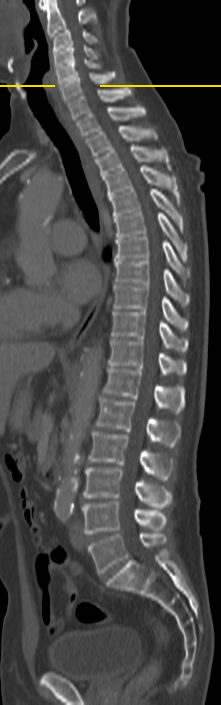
The yellow line on this side view shows where the following axial slice lies.
The slice is at C6.
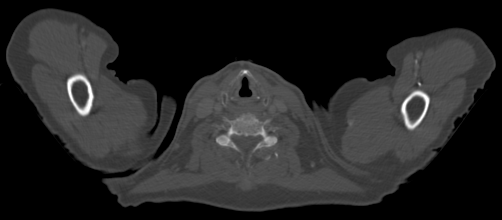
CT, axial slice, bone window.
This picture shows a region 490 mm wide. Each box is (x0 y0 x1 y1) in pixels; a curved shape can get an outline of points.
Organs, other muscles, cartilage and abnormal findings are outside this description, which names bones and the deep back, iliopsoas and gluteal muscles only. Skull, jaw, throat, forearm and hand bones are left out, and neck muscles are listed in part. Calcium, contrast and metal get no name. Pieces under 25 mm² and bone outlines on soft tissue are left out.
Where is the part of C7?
At (219 136 227 139).
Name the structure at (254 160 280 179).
Left deep back muscles (part).
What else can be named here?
Right deep back muscles (part): (204 153 235 178)
Right humerus: (67 71 93 117)
C6 vertebra: (216 116 277 152) and (270 126 278 132) and (216 125 224 128)
Left humerus: (401 86 429 131)